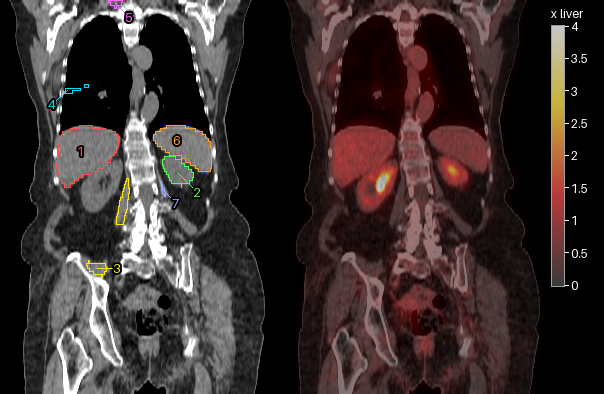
18F-FDG PET/CT, coronal view; left: CT; right: fused PET/CT.
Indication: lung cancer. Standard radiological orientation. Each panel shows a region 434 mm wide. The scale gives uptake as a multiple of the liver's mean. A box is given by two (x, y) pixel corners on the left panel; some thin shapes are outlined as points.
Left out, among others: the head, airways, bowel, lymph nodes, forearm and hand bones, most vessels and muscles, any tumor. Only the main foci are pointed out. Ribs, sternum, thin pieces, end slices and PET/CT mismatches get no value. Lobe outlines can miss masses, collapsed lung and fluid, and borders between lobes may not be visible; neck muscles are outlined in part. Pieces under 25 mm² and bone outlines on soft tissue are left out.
The plane lies in the back part of the trunk.
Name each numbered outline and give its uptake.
1: liver, mean uptake on this slice 1.0 times the whole liver's mean
2: left kidney, mean uptake 1.4 times the liver's
3: right psoas and iliacus, mean uptake 0.3 times the liver's
4: right middle lobe
5: right deep back muscles
6: spleen, mean uptake 0.7 times the liver's
7: left psoas
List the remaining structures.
Right kidney: (81, 159)-(121, 212); mean uptake 1.1 times the liver's
Left lower lobe: (146, 59)-(210, 137); mean uptake 0.2 times the liver's
Right lower lobe: (61, 50)-(131, 133); mean uptake 0.3 times the liver's
Left upper lobe: (139, 16)-(192, 65); mean uptake 0.1 times the liver's
Right upper lobe: (66, 16)-(122, 87); mean uptake 0.2 times the liver's
Aorta: (141, 91)-(158, 121) and (134, 47)-(151, 71); mean uptake 0.7 times the liver's
Left deep back muscles: (135, 0)-(148, 5) and (169, 228)-(176, 234)
Left gluteus maximus: (202, 266)-(234, 384); mean uptake 0.2 times the liver's
Left gluteus medius: (190, 250)-(201, 280); mean uptake 0.2 times the liver's
Right gluteus medius: (51, 263)-(80, 334); mean uptake 0.3 times the liver's
Right gluteus minimus: (74, 285)-(91, 327)
Left ilium: (178, 244)-(192, 290); mean uptake 0.4 times the liver's
Left ischium: (185, 338)-(195, 355)
Left hip bone: (184, 325)-(187, 334)
Right ilium, acetabulum and ischium: outline (70, 253) (79, 253) (80, 262) (87, 271) (91, 272) (92, 275) (96, 275) (97, 278) (102, 278) (107, 285) (104, 309) (115, 349) (118, 355) (121, 356) (121, 365) (113, 365) (111, 360) (107, 359) (106, 355) (103, 355) (100, 341) (91, 330) (89, 319) (92, 312) (92, 288) (89, 278) (85, 277) (76, 263) (67, 262) (67, 256); mean uptake 0.3 times the liver's
Sacrum: (119, 253)-(178, 287); mean uptake 0.4 times the liver's
Left clavicle: (179, 0)-(188, 2)
Right clavicle: (74, 0)-(77, 2)
Right femur: (57, 328)-(91, 393); mean uptake 0.2 times the liver's
Left humerus: (204, 0)-(224, 18); mean uptake 0.1 times the liver's
Right humerus: (47, 0)-(52, 5)
Left scapula: (185, 0)-(214, 43); mean uptake 0.3 times the liver's
Right scapula: outline (56, 3) (61, 3) (64, 13) (71, 13) (74, 3) (76, 12) (72, 18) (67, 18) (66, 21) (62, 22) (61, 27) (58, 28) (51, 52) (48, 52) (48, 28) (53, 27) (56, 18) (55, 15) (50, 15) (50, 13) and (43, 75)-(44, 80); mean uptake 0.4 times the liver's
Vertebrae (parts of 12 levels): (119, 3)-(140, 12) and (135, 9)-(147, 18) and (114, 13)-(130, 27) and (133, 22)-(138, 24) and (123, 28)-(137, 40) and (126, 41)-(134, 46) and (127, 116)-(142, 127) and (125, 128)-(147, 146) and (126, 144)-(153, 165) and (129, 163)-(154, 183) and (134, 184)-(137, 196) and (152, 184)-(156, 193) and (130, 200)-(144, 224) and (150, 200)-(170, 227) and (124, 216)-(163, 243) and outline (131, 231) (133, 231) (136, 241) (142, 241) (137, 249) (136, 243) (133, 243) (132, 246) (120, 246) (122, 241) (129, 240) and (160, 235)-(164, 240) and (149, 241)-(162, 252); mean uptake 0.6 times the liver's
Right ribs: (103, 13)-(113, 15) and (80, 16)-(93, 27) and (119, 22)-(121, 30) and (68, 41)-(72, 49) and (63, 59)-(66, 65) and (62, 75)-(64, 83) and (60, 91)-(63, 96) and (57, 106)-(61, 112) and (56, 125)-(59, 133) and (53, 150)-(55, 158) and (54, 178)-(57, 183)
Left ribs: outline (149, 9) (162, 9) (163, 13) (173, 13) (173, 15) (176, 16) (177, 21) (175, 18) (169, 18) (168, 15) (161, 15) (160, 12) (155, 12) (154, 15) (152, 15) (152, 13) (149, 12) and (185, 28)-(189, 37) and (191, 47)-(195, 52) and (194, 63)-(197, 71) and (196, 75)-(199, 80) and (199, 88)-(203, 96) and (204, 106)-(207, 115) and (209, 125)-(212, 133) and (212, 150)-(215, 158) and (215, 175)-(217, 180) and (207, 200)-(208, 205)
Increased uptake in or close to the left kidney lies at (174, 166)-(181, 174); peak uptake 2.7 times the liver's mean. On PET there is increased uptake at (100, 172)-(114, 193), in or next to the right kidney (peak above 4 times the liver's mean, the top of the scale).